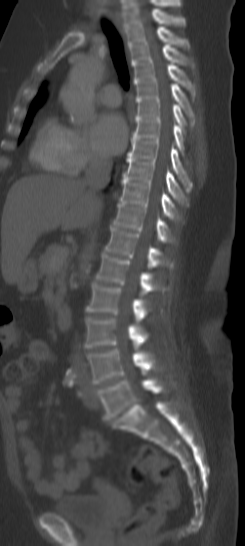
Sagittal CT following the curve of the spine, bone window.
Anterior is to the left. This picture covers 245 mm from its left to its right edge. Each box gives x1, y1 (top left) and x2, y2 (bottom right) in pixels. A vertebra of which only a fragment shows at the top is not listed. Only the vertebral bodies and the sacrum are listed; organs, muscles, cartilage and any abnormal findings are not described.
Vertebral levels from the top down:
C7: x1=123 y1=0 x2=131 y2=8 (only partly shown)
T1: x1=123 y1=10 x2=139 y2=23
T2: x1=126 y1=27 x2=142 y2=42
T3: x1=130 y1=45 x2=149 y2=59
T4: x1=135 y1=63 x2=153 y2=80
T5: x1=137 y1=81 x2=158 y2=98
T6: x1=138 y1=99 x2=159 y2=116
T7: x1=137 y1=120 x2=159 y2=137
T8: x1=133 y1=141 x2=158 y2=158
T9: x1=127 y1=162 x2=153 y2=181
T10: x1=121 y1=183 x2=149 y2=203
T11: x1=117 y1=207 x2=144 y2=230
T12: x1=107 y1=231 x2=137 y2=254
L1: x1=99 y1=258 x2=128 y2=281
L2: x1=90 y1=286 x2=119 y2=311
L3: x1=87 y1=319 x2=116 y2=344
L4: x1=90 y1=351 x2=122 y2=380
L5: x1=101 y1=381 x2=133 y2=416
Sacrum and coccyx: x1=112 y1=402 x2=209 y2=536